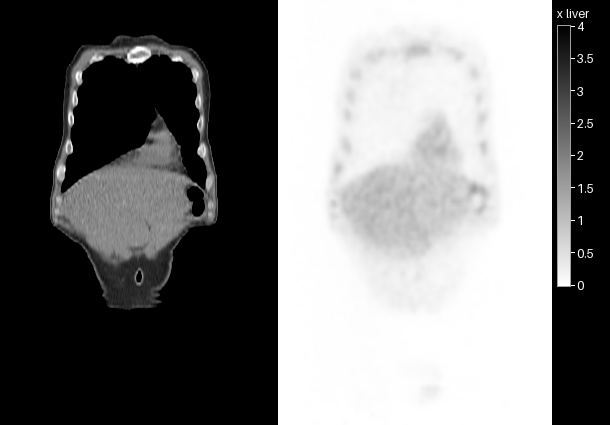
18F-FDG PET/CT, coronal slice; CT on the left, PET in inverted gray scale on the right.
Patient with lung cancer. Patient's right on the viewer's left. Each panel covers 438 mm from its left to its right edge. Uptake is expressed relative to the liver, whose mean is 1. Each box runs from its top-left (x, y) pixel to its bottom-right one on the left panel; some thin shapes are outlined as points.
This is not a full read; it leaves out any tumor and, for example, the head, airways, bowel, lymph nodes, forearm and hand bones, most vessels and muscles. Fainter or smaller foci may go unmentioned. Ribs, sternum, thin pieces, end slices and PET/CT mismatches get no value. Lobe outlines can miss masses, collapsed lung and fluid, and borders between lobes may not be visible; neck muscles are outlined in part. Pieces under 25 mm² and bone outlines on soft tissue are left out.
The plane lies in the front part of the trunk.
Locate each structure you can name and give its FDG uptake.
Liver (62, 166) to (189, 252): mean uptake on this slice 0.9 times the whole liver's mean. The right lower lobe is at outline (103, 159) (109, 159) (109, 161) (104, 161) (103, 165) (98, 165) (97, 168) (92, 168) (86, 174) (81, 174) (69, 186) (66, 186) (65, 190) (62, 190) (67, 169) (72, 169) (73, 166) (77, 166) (78, 169) (85, 169) (86, 166) (96, 166) (97, 162) (102, 162). Right middle lobe (67, 109) to (148, 168): mean uptake 0.2 times the liver's. The left upper lobe is at (140, 56) to (205, 183), mean uptake 0.1 times the liver's. Right upper lobe (77, 59) to (153, 121): mean uptake 0.2 times the liver's. Right ventricle, (136, 128) to (176, 168), mean uptake 0.9 times the liver's. Sternum at (127, 47) to (149, 65). Right ribs at (76, 72) to (81, 83) and (73, 94) to (77, 102) and (69, 112) to (73, 124) and (66, 141) to (70, 149). The left ribs are at (193, 72) to (197, 77) and (196, 97) to (200, 105) and (199, 119) to (202, 127).